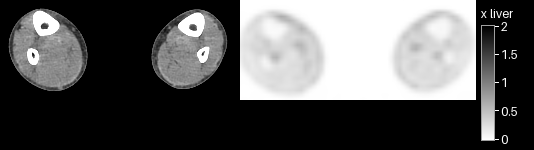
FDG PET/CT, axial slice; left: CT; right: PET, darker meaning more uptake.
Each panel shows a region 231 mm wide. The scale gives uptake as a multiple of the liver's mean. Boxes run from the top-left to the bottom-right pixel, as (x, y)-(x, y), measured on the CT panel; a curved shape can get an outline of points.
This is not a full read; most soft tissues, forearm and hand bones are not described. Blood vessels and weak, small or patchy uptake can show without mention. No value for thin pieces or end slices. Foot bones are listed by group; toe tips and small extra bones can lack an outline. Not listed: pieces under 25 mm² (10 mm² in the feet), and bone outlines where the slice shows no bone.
Lower legs.
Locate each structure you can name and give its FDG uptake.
Left fibula: (197, 46)-(209, 62). Right fibula at (27, 48)-(38, 64). Left tibia (178, 12)-(204, 36): about 0.2 x liver. Right tibia, (32, 11)-(59, 35), about 0.3 x liver.